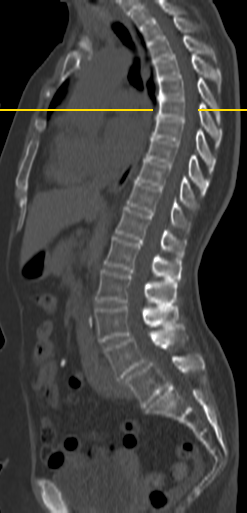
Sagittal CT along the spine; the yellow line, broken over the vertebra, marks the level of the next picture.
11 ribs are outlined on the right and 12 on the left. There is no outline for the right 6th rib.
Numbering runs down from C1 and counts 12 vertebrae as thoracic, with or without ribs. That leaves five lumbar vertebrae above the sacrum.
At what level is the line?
The line runs through the body of T7.
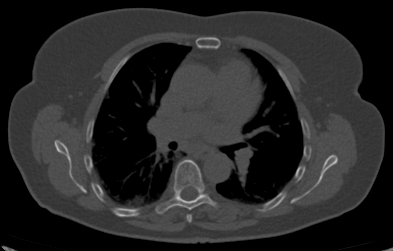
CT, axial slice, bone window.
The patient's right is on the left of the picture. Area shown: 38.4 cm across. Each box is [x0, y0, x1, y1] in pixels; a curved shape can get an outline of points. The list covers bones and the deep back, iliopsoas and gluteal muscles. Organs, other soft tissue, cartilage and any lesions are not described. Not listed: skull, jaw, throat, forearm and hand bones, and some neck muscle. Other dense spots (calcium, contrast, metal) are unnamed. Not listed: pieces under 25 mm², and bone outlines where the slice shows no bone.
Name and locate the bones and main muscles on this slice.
The part of T6 is at [186, 213, 191, 222]. The T7 vertebra is at outline 183,160 192,160 198,166 204,185 202,193 218,203 218,208 202,202 192,208 173,205 157,213 157,206 176,193 174,177 177,165. Left 3rd rib at [279, 69, 295, 99]. The left 4th rib is at [302, 119, 309, 138]. Left 5th rib at [303, 146, 310, 161]. Left 6th rib: [296, 166, 304, 182]. Left 7th rib at [257, 192, 284, 210]. Right 3rd rib at [105, 57, 127, 90]. Right 4th rib: [86, 122, 93, 142]. Right 5th rib at [92, 183, 104, 201] and [85, 155, 91, 173]. Right 7th rib at [114, 208, 139, 216]. Sternum at [196, 37, 220, 48]. Left scapula: [292, 154, 337, 202]. Right scapula at [54, 140, 85, 191]. Left deep back muscles: [194, 206, 233, 221]. Right deep back muscles at [151, 208, 184, 224].